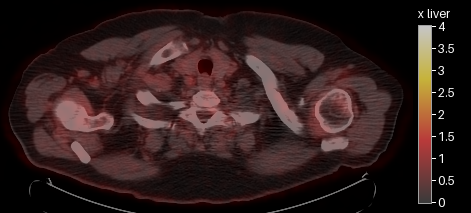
PET/CT with FDG, transverse slice; fused image.
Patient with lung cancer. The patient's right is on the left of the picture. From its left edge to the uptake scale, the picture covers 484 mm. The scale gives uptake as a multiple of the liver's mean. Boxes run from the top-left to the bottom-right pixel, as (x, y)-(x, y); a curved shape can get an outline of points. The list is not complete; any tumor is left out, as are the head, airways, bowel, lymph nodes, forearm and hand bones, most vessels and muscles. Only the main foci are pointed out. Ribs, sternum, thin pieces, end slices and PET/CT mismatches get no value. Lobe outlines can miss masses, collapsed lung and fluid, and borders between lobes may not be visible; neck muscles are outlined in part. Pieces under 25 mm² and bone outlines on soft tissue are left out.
Lower neck and top of the chest.
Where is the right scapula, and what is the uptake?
At (64, 112)-(112, 131) and (71, 141)-(89, 162); mean uptake 0.6 times the liver's.
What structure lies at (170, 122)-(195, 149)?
Right deep back muscles, mean uptake 0.4 times the liver's.
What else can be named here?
Right clavicle: (150, 43)-(184, 65)
Right humerus: (55, 99)-(84, 124)
Left clavicle: outline (249, 56) (256, 58) (270, 70) (285, 104) (308, 128) (297, 132) (282, 120) (266, 92) (263, 79) (250, 65); mean uptake 0.4 times the liver's
Left rib: (221, 107)-(260, 124)
Right ribs: (137, 92)-(184, 109) and (134, 115)-(166, 127)
Left scapula: (322, 134)-(347, 149) and (293, 102)-(301, 111)
Left deep back muscles: (206, 126)-(232, 153); mean uptake 0.4 times the liver's
Right thyroid lobe: (182, 56)-(199, 74)
Left humerus: (315, 89)-(352, 133); mean uptake 0.4 times the liver's
Left thyroid lobe: (213, 55)-(228, 79)
Vertebrae (parts of two levels): (192, 91)-(219, 107) and outline (192, 106) (198, 108) (195, 116) (202, 124) (216, 112) (228, 116) (234, 123) (231, 126) (214, 124) (205, 128) (201, 134) (191, 121) (179, 116) (181, 111); mean uptake 0.5 times the liver's